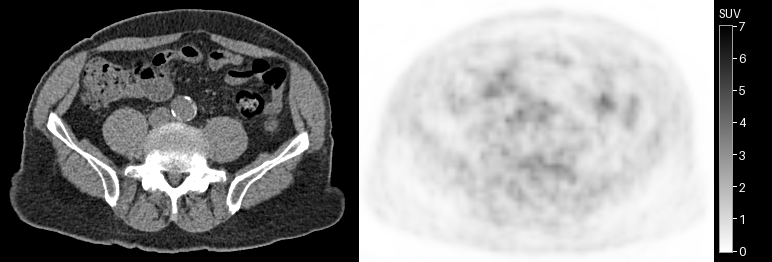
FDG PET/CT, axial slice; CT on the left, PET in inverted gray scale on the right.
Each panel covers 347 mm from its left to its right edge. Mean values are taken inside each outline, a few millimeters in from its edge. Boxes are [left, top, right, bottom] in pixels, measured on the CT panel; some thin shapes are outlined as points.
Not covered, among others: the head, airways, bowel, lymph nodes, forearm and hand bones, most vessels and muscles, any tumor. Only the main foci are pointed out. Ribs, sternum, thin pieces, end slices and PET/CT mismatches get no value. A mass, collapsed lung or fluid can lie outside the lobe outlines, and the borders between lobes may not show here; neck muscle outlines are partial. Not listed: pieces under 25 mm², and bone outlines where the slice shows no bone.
Lower abdomen, at the iliac crests.
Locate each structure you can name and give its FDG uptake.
| Structure | Location | Uptake |
|---|---|---|
| aorta | [171, 97, 197, 119] | SUVmean about 2.3 |
| inferior vena cava | [151, 108, 169, 122] | - |
| left deep back muscles | [181, 194, 224, 230] | SUVmean about 1.1 |
| right deep back muscles | [121, 185, 167, 228] | SUVmean about 1.2 |
| left gluteus medius | [244, 157, 300, 205] | SUVmean about 0.9 |
| right gluteus medius | [51, 138, 101, 196] | SUVmean about 0.8 |
| left psoas | [205, 118, 244, 159] | SUVmean about 1.2 |
| right psoas | [104, 109, 146, 154] | SUVmean about 1.3 |
| right iliacus | outline 70,131 100,149 107,158 106,161 76,144 | - |
| left ilium | outline 305,131 309,142 307,147 251,182 241,197 240,207 231,214 227,195 234,178 277,157 | SUVmean about 1.4 |
| right ilium | outline 50,112 55,112 60,118 76,145 115,172 118,180 115,205 111,207 105,199 101,175 47,127 | SUVmean about 1.4 |
| vertebrae (parts of two levels) | [125, 151, 224, 211] and [190, 183, 197, 188] | SUVmean about 2.2 |